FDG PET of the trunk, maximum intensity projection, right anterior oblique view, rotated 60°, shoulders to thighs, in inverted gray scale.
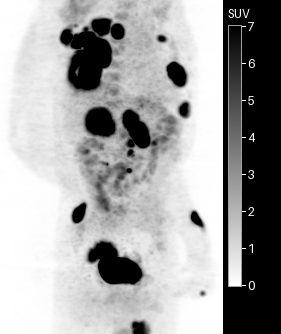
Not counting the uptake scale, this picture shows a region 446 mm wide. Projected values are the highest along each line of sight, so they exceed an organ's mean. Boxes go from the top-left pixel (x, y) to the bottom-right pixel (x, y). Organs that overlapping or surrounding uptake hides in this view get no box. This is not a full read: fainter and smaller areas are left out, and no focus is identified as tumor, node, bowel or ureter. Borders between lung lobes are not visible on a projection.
[{"structure": "left kidney", "location": "(110, 112) to (151, 179)", "uptake": "peak above SUV 7, the top of the scale"}, {"structure": "right kidney", "location": "(70, 123) to (115, 188)", "uptake": "peak above SUV 7, the top of the scale"}]
An area of increased uptake lies at the level of the chest, 18 cm right of the midline, covering (70, 16) to (126, 70); peak above SUV 7, the top of the scale. A focus of increased uptake lies in the chest, left of the midline, at (165, 61) to (188, 87); peak above SUV 7, the top of the scale. There is a focus of increased uptake over the right deep back muscles (peak above SUV 7, the top of the scale), at (70, 202) to (87, 224). A focus of increased uptake lies in the chest, right of the midline, at (57, 23) to (74, 48); peak above SUV 7, the top of the scale. An area of increased uptake lies over the right hip bone, covering (85, 240) to (119, 264); peak above SUV 7, the top of the scale. A focus of increased uptake lies over the aorta, at (126, 167) to (133, 174); peak above SUV 7, the top of the scale.
Further increased uptake at (113, 162) to (127, 188) and (189, 210) to (204, 228) (highest among them: peak above SUV 7, the top of the scale) lies outside the named organs, though on this projection it may overlap them. There is also increased uptake at (96, 256) to (144, 285), (121, 108) to (151, 149), (84, 107) to (112, 137) and (94, 180) to (110, 212) on this projection (highest among them: peak above SUV 7, the top of the scale).